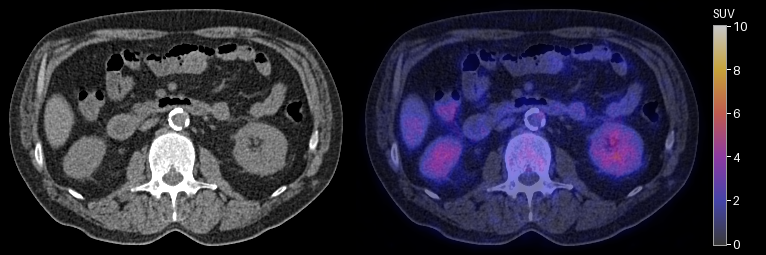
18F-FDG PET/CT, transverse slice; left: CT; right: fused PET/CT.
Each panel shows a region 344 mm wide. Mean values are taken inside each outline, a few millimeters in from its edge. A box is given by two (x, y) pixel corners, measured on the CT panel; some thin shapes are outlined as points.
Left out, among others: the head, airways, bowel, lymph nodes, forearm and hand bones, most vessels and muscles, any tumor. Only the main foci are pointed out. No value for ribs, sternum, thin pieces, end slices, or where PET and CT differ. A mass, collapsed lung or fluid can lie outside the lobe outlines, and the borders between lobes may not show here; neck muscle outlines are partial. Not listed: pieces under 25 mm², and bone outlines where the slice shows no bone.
Abdomen.
Anatomy and uptake:
- Left kidney: (233, 123)-(286, 174); SUVmean about 3.2
- Right kidney: (64, 137)-(104, 177); SUVmean about 3.3
- Liver: (44, 94)-(74, 147); SUVmean about 2.3
- Aorta: (169, 108)-(189, 128); SUVmean about 2.1
- Inferior vena cava: (141, 118)-(155, 130)
- Left deep back muscles: (179, 189)-(254, 230); SUVmean about 0.7
- Right deep back muscles: (93, 195)-(169, 231); SUVmean about 0.7
- Left psoas: (199, 148)-(218, 177); SUVmean about 0.7
- Right psoas: (129, 149)-(144, 180); SUVmean about 0.7
- Vertebra: outline (170, 132) (191, 141) (194, 148) (192, 179) (215, 186) (201, 187) (194, 193) (179, 190) (174, 204) (169, 191) (153, 194) (149, 190) (132, 190) (152, 180) (150, 148) (156, 138); SUVmean about 2.4
- Right ribs: (35, 143)-(41, 162) and (68, 189)-(81, 197)
- Left ribs: (310, 131)-(317, 147) and (273, 186)-(285, 194)
Increased uptake in or close to the left kidney lies at (252, 150)-(268, 162) and (255, 133)-(260, 145); brightest of these: peak SUV 5.0 in this picture.